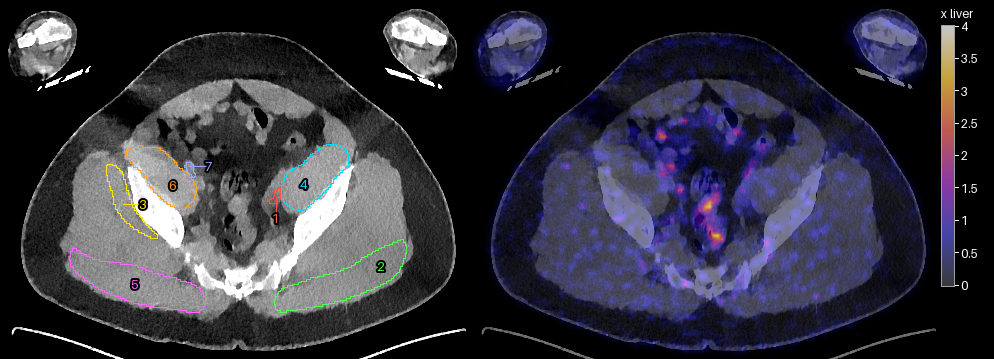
PET/CT with FDG, axial view; left: CT; right: fused PET/CT.
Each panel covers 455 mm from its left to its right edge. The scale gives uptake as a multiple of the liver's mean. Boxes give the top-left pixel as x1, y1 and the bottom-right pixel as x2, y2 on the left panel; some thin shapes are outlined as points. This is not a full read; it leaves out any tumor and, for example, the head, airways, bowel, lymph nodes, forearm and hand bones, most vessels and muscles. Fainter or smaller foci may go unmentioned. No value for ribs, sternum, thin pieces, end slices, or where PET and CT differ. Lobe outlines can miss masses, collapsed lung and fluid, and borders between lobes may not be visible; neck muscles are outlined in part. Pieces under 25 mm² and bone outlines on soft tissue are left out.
Pelvis.
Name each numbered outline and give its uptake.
1: left external iliac vein
2: left gluteus maximus, mean uptake 0.3 times the liver's
3: right gluteus minimus, mean uptake 0.2 times the liver's
4: left iliopsoas, mean uptake 0.3 times the liver's
5: right gluteus maximus, mean uptake 0.3 times the liver's
6: right iliopsoas, mean uptake 0.3 times the liver's
7: right external iliac artery
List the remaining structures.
Left external iliac artery: x1=264 y1=167 x2=291 y2=201
Right external iliac vein: x1=194 y1=177 x2=203 y2=190
Left deep back muscles: x1=254 y1=296 x2=262 y2=303
Left gluteus medius: x1=315 y1=165 x2=402 y2=264; mean uptake 0.3 times the liver's
Right gluteus medius: x1=72 y1=167 x2=169 y2=266; mean uptake 0.3 times the liver's
Left gluteus minimus: x1=332 y1=167 x2=371 y2=232; mean uptake 0.3 times the liver's
Left ilium: outline 348,167 350,177 343,209 306,249 295,255 295,263 284,274 282,262 294,246 296,219 320,201; mean uptake 0.4 times the liver's
Right ilium: x1=127 y1=167 x2=183 y2=246; mean uptake 0.4 times the liver's
Sacrum: x1=196 y1=264 x2=281 y2=298; mean uptake 0.5 times the liver's
There is also increased uptake at x1=240 y1=232 x2=252 y2=240 (peak uptake 3.7 times the liver's mean), outside the named organs. Uptake is also increased at x1=233 y1=200 x2=242 y2=211 (peak uptake 3.7 times the liver's mean).